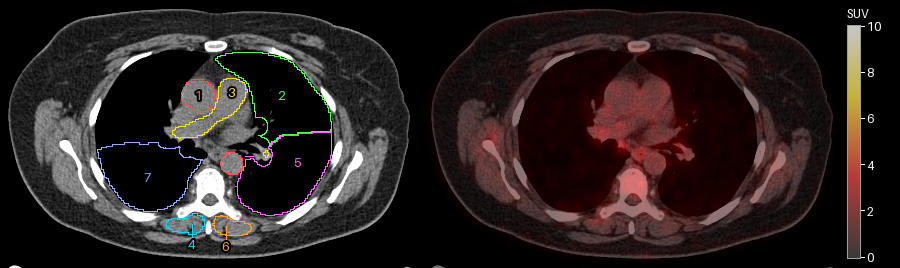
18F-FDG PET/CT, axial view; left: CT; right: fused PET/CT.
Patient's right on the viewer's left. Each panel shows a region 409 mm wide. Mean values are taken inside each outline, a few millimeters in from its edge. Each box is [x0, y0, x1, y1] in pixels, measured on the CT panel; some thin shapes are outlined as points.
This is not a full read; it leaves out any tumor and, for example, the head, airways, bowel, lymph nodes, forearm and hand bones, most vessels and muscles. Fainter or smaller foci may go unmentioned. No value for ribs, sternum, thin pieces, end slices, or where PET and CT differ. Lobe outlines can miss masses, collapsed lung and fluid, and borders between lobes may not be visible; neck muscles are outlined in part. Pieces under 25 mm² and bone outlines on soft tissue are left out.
Thoracic level.
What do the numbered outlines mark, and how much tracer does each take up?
1: aorta, SUVmean 1.7
2: left upper lobe, SUVmean 0.6
3: pulmonary artery, SUVmean 1.9
4: right deep back muscles, SUVmean 1.0
5: left lower lobe, SUVmean 0.7
6: left deep back muscles, SUVmean 0.8
7: right lower lobe, SUVmean 0.6
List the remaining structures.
Right upper lobe: [95, 50, 208, 148]; SUVmean 0.6
Left scapula: outline 357,152 362,157 360,164 348,174 336,197 332,201 328,201 333,190 343,179
Right scapula: outline 62,140 70,143 81,166 81,177 94,193 94,198 83,186 75,160 60,146
Sternum: [205, 41, 226, 51]
Vertebrae (parts of two levels): [177, 169, 240, 218] and [206, 221, 210, 232]; SUVmean 2.7
Right ribs: [121, 52, 150, 69] and [89, 99, 100, 125] and [92, 159, 105, 188] and [124, 210, 156, 220]
Left ribs: [269, 49, 293, 60] and [322, 89, 334, 111] and [331, 142, 341, 168] and [277, 199, 314, 223]